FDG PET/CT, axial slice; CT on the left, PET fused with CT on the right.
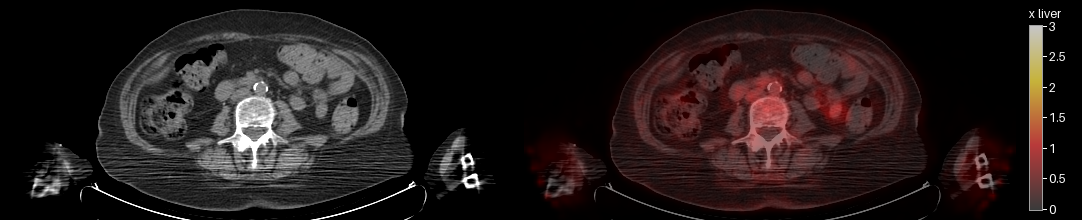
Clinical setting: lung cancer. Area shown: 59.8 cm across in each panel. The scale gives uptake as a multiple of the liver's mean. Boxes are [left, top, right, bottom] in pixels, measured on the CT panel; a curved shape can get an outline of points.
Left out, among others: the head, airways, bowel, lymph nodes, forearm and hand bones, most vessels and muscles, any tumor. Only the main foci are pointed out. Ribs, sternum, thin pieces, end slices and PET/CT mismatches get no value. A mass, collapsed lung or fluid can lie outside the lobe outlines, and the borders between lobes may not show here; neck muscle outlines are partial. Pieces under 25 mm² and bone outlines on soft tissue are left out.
Abdomen.
Aorta at [253, 81, 267, 94]. IVC: [233, 88, 249, 97]. The left paraspinal muscles are at [260, 144, 307, 179], about 0.3 x liver. Right paraspinal muscles [199, 148, 249, 180]: about 0.3 x liver. Left psoas muscle [277, 103, 296, 134]: about 0.3 x liver. The right psoas muscle is at [213, 108, 229, 134], about 0.4 x liver. Vertebra outline 248,98 269,101 273,110 269,128 285,140 275,144 270,139 261,142 255,150 253,166 253,150 247,142 240,149 236,149 229,141 218,143 235,133 236,108: about 0.8 x liver.